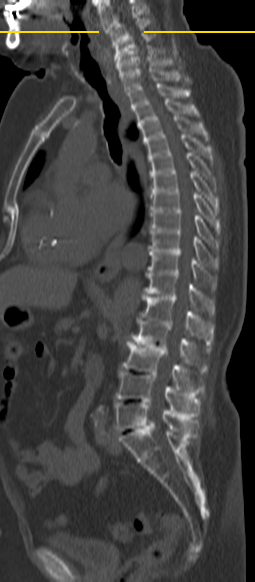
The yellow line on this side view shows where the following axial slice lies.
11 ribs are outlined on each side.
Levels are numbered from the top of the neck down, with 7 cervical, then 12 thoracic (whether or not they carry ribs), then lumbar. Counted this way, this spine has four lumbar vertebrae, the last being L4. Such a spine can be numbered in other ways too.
The slice is at C3.
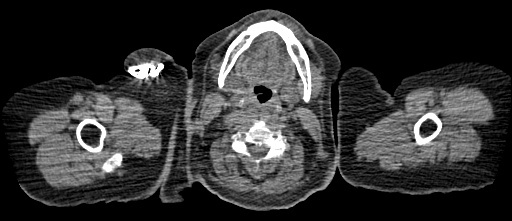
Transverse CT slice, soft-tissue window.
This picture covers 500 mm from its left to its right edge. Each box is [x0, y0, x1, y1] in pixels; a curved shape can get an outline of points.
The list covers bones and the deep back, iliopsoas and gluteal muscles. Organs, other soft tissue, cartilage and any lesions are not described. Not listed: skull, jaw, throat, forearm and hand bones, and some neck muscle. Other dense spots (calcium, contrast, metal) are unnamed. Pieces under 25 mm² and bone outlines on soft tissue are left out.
Structures:
- Part of C2: [256, 122, 263, 125]
- C3 vertebra: [245, 126, 284, 157] and [232, 132, 240, 139] and [236, 149, 244, 153]
- Part of C4: [232, 140, 244, 150]
- Left humerus: [414, 112, 441, 145]
- Right humerus: [76, 118, 105, 154]
- Right scapula: [102, 153, 121, 172]